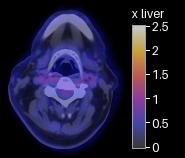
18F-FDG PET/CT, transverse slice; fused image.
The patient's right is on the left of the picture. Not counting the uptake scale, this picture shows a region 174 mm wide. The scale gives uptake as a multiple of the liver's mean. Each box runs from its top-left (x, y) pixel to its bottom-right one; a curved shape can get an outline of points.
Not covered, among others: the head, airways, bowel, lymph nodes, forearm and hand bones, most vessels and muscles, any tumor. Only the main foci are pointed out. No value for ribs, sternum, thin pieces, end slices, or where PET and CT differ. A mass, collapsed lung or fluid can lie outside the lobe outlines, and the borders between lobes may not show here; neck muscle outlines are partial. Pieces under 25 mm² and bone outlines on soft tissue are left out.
Level of the middle cervical spine.
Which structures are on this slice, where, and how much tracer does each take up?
Cervical vertebra: outline (61, 78) (68, 78) (76, 89) (79, 89) (82, 83) (86, 85) (83, 90) (84, 94) (73, 99) (66, 106) (45, 93) (46, 88) (51, 88) (64, 101) (72, 97) (75, 92) (73, 89) (57, 87)